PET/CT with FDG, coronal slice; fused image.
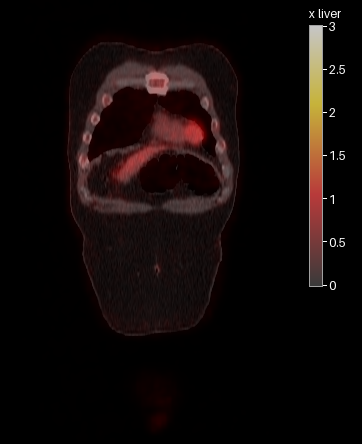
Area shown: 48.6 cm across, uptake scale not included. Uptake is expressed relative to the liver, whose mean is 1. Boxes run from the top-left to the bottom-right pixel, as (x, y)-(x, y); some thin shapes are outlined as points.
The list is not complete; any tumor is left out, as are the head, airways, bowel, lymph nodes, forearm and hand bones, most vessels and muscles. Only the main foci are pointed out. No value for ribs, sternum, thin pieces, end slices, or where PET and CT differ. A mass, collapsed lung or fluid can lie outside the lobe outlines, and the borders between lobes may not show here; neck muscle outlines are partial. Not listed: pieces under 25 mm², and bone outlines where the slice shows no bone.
The plane lies in the front part of the trunk.
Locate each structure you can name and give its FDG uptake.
The liver is at outline (148, 147) (163, 147) (163, 149) (153, 152) (143, 163) (137, 174) (131, 174) (126, 183) (124, 180) (120, 180) (118, 175) (121, 169) (125, 168) (127, 159) (133, 156) (134, 153) (139, 153) (140, 150) (147, 150), mean uptake on this slice 0.8 times the whole liver's mean. Middle lobe of the right lung (89, 94)-(154, 158): about 0.1 x liver. Upper lobe of the left lung: outline (180, 94) (190, 94) (191, 97) (196, 97) (200, 108) (209, 116) (209, 130) (214, 141) (213, 152) (210, 152) (204, 146) (204, 128) (201, 127) (198, 121) (183, 115) (180, 108) (178, 112) (171, 112) (167, 105) (163, 105) (160, 102) (160, 100) (170, 100) (171, 97) (179, 97). Upper lobe of the right lung at (114, 88)-(133, 99). Heart muscle at (187, 128)-(201, 143). The right ventricle is at (155, 119)-(187, 140). Sternum: (146, 72)-(167, 93). Right ribs: (103, 97)-(106, 102) and (92, 116)-(99, 124) and (84, 134)-(91, 143) and (79, 156)-(81, 162). The left rib is at (211, 119)-(216, 127).